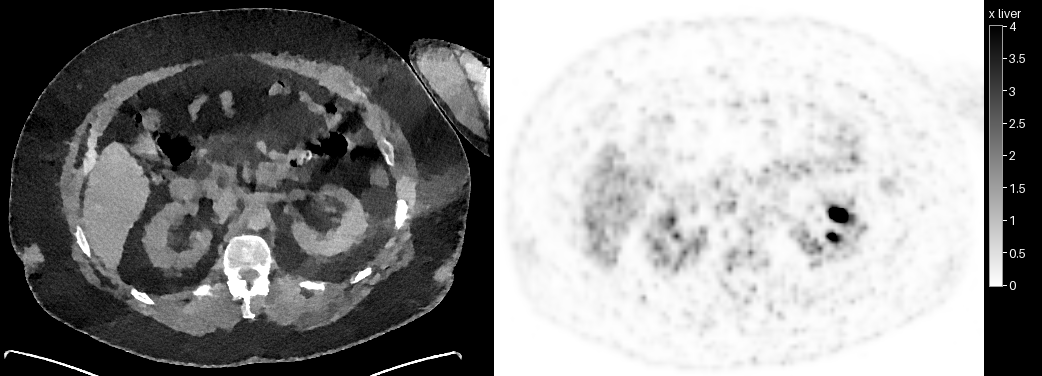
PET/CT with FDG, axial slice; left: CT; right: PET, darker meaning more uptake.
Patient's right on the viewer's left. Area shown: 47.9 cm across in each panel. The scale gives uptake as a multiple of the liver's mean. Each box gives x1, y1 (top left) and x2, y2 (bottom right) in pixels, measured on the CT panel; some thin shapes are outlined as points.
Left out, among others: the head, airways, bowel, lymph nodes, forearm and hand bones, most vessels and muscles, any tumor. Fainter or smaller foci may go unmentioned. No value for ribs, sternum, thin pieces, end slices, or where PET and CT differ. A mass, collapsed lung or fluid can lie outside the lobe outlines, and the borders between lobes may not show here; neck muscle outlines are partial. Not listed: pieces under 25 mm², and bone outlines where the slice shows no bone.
Abdomen.
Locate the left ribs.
At x1=383 y1=142 x2=392 y2=164 and x1=395 y1=201 x2=406 y2=227 and x1=350 y1=268 x2=371 y2=283 and x1=299 y1=282 x2=323 y2=289.
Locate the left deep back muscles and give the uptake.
At x1=258 y1=284 x2=332 y2=324; mean uptake 0.3 times the liver's.
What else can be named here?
Right deep back muscles: x1=166 y1=290 x2=240 y2=330; mean uptake 0.2 times the liver's
Gallbladder: x1=137 y1=138 x2=150 y2=152
Liver: x1=84 y1=143 x2=147 y2=266; mean uptake on this slice 1.1 times the whole liver's mean
Aorta: x1=247 y1=206 x2=269 y2=228; mean uptake 0.6 times the liver's
Vertebrae (parts of two levels): x1=223 y1=235 x2=270 y2=295 and x1=236 y1=284 x2=246 y2=297 and x1=253 y1=284 x2=262 y2=294 and x1=243 y1=307 x2=253 y2=318; mean uptake 0.8 times the liver's
Left kidney: x1=294 y1=183 x2=367 y2=254; mean uptake 1.9 times the liver's
Right psoas: x1=215 y1=262 x2=218 y2=270
Inferior vena cava: x1=213 y1=193 x2=235 y2=215; mean uptake 0.8 times the liver's
Right kidney: x1=142 y1=203 x2=209 y2=268; mean uptake 1.1 times the liver's
Pancreas: x1=202 y1=173 x2=238 y2=197; mean uptake 0.6 times the liver's
Right ribs: x1=76 y1=227 x2=89 y2=256 and x1=194 y1=285 x2=210 y2=295 and x1=132 y1=290 x2=154 y2=303
Increased uptake in or close to the left kidney lies at x1=322 y1=246 x2=327 y2=250, x1=332 y1=231 x2=347 y2=244 and x1=333 y1=204 x2=360 y2=225; highest among them: peak above 4 times the liver's mean, the top of the scale. On PET there is increased uptake at x1=173 y1=216 x2=181 y2=228 and x1=179 y1=233 x2=185 y2=238, in or next to the right kidney (brightest of these: peak uptake 3.3 times the liver's mean).